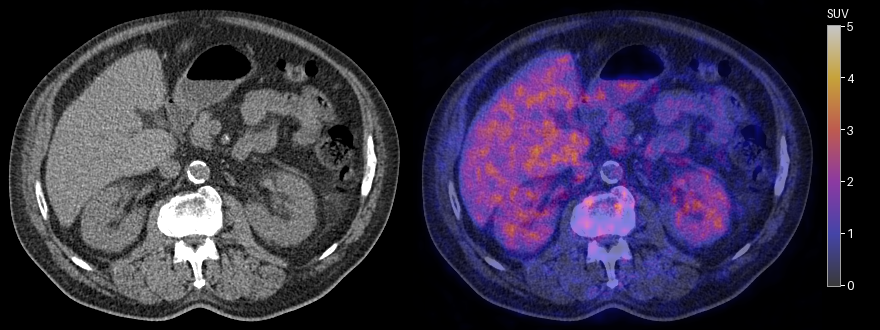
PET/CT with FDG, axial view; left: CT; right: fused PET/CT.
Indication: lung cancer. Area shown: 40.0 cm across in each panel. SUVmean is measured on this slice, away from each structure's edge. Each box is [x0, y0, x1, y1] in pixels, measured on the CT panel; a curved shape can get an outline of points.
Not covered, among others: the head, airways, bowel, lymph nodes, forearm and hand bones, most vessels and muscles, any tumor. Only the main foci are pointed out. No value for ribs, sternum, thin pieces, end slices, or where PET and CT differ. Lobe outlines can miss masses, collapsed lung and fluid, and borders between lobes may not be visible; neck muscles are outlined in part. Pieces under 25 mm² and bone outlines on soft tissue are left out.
Abdomen.
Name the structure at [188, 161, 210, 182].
Aorta, SUVmean 1.1.
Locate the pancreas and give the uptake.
At [189, 112, 211, 148]; SUVmean 1.3.
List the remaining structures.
Liver: [45, 49, 176, 225]; SUVmean 2.0
Right ribs: [35, 181, 45, 217] and [71, 257, 88, 268]
Vertebrae (parts of two levels): [158, 188, 220, 236] and [206, 238, 219, 259] and [173, 242, 183, 262] and [181, 246, 208, 287]; SUVmean 1.5
Right kidney: [82, 184, 142, 251]; SUVmean 2.1
Inferior vena cava: [160, 160, 181, 177]; SUVmean 1.7
Stomach: [174, 46, 254, 108]; SUVmean 0.9
Left deep back muscles: [206, 249, 278, 297]; SUVmean 0.7
Right psoas: [146, 206, 162, 246]; SUVmean 0.8
Left psoas: [225, 197, 251, 240]; SUVmean 0.6
Left ribs: [362, 146, 376, 194] and [320, 243, 336, 257]
Right deep back muscles: [117, 257, 190, 300]; SUVmean 0.7
Left kidney: [248, 172, 315, 245]; SUVmean 1.8